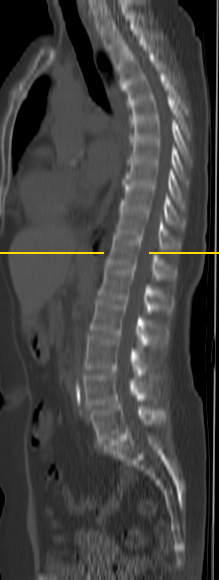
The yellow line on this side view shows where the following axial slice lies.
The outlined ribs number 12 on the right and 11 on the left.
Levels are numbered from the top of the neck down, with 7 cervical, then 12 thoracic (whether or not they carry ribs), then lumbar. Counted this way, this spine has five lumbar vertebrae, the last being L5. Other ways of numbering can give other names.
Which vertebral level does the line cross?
The line runs through the body of T12.
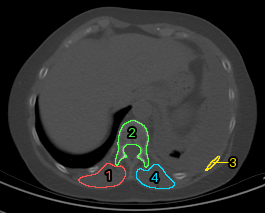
Transverse CT slice, bone window.
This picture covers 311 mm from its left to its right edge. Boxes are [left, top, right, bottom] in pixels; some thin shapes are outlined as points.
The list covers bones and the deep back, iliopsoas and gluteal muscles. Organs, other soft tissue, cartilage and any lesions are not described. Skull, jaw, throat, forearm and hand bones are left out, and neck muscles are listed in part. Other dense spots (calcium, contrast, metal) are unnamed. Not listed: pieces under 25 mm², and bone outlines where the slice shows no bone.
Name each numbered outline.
1: right paraspinal muscles
2: T12
3: left rib
4: left paraspinal muscles
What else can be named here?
Right ribs: [39, 67, 47, 78] and [30, 95, 35, 106] and [32, 128, 39, 144] and [55, 163, 66, 172] and [88, 167, 98, 172]
Left ribs: [222, 60, 230, 71] and [229, 89, 233, 99] and [229, 117, 234, 131] and [173, 173, 185, 178]